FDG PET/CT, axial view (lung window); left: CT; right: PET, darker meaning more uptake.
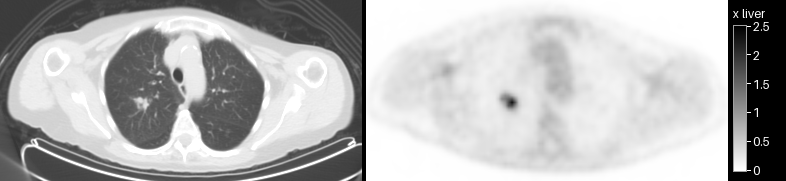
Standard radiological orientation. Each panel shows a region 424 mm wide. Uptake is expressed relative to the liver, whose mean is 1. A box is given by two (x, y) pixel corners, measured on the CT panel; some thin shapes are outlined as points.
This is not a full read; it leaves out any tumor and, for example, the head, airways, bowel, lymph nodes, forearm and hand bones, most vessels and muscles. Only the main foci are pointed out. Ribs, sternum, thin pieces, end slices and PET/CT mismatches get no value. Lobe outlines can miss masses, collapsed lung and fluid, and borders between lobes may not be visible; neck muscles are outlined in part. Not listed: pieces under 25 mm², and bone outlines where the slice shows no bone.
Chest.
Lower lobe of the left lung, (189, 110)-(249, 150), about 0.2 x liver. The lower lobe of the right lung is at outline (175, 119) (172, 122) (169, 138) (163, 145) (153, 148) (134, 145) (160, 133). The upper lobe of the left lung is at (189, 38)-(263, 129), about 0.2 x liver. Upper lobe of the right lung, (104, 28)-(184, 143), about 0.2 x liver outside the focus. Aorta: (182, 49)-(202, 91). The left paraspinal muscles are at (189, 153)-(203, 161). The right paraspinal muscles are at (165, 150)-(180, 160). Left humerus (296, 57)-(326, 88): about 0.3 x liver. The right humerus is at (44, 47)-(70, 75), about 0.3 x liver. Left scapula: outline (295, 84) (305, 93) (299, 106) (295, 110) (287, 111) (277, 128) (252, 148) (255, 142) (277, 125). Right scapula at outline (79, 91) (83, 93) (91, 115) (109, 132) (109, 137) (90, 117) (85, 105) (73, 98) (72, 93). Sternum at (166, 16)-(212, 32). Vertebrae (parts of two levels) (174, 111)-(197, 135) and (189, 141)-(206, 156) and (175, 145)-(192, 159): about 0.6 x liver. Right ribs: (126, 21)-(143, 39) and (102, 62)-(106, 77) and (100, 92)-(105, 105) and (107, 117)-(115, 130) and outline (173, 137) (174, 140) (172, 144) (162, 152) (144, 154) (131, 151) (125, 147) (127, 144) (143, 150) (157, 149) (165, 146). The left ribs are at (245, 52)-(256, 65) and (265, 81)-(268, 91) and (262, 98)-(268, 108) and (252, 120)-(260, 132) and outline (198, 135) (200, 141) (214, 152) (228, 152) (235, 149) (238, 151) (226, 156) (209, 154) (198, 145) (196, 141).
There is a focus of increased uptake at the edge of the upper lobe of the right lung (up to 2.3 x liver), at (140, 98)-(149, 106).